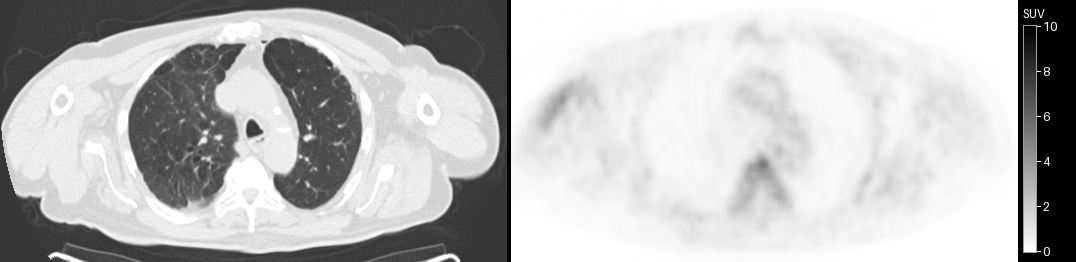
FDG PET/CT, transverse slice (lung window); left: CT; right: PET, darker meaning more uptake.
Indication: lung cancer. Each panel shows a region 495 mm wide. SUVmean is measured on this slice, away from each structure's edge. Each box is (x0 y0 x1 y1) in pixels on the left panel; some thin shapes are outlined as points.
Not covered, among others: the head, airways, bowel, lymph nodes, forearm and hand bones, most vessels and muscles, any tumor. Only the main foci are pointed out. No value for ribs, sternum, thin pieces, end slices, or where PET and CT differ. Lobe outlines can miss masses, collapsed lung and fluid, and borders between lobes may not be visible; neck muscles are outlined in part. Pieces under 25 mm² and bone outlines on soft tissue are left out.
Thoracic level.
[{"structure": "right lower lobe", "location": "(197 195 214 206)"}, {"structure": "left upper lobe", "location": "(263 38 360 209)", "uptake": "SUVmean about 0.4"}, {"structure": "right upper lobe", "location": "(127 44 243 209)", "uptake": "SUVmean about 0.4"}, {"structure": "aorta", "location": "(234 70 283 126) and (264 129 296 171)", "uptake": "SUVmean about 1.4"}, {"structure": "left deep back muscles", "location": "(257 209 287 226)", "uptake": "SUVmean about 1.0"}, {"structure": "right deep back muscles", "location": "(214 209 247 228)", "uptake": "SUVmean about 1.2"}, {"structure": "left humerus", "location": "(417 93 440 124)", "uptake": "SUVmean about 1.1"}, {"structure": "right humerus", "location": "(51 85 72 114)", "uptake": "SUVmean about 1.7"}, {"structure": "left scapula", "location": "outline 386,164 392,166 390,177 379,183 371,201 358,212 357,209 369,201 378,174"}, {"structure": "right scapula", "location": "outline 87,141 101,145 106,169 113,186 121,195 130,199 135,206 114,192 106,176 102,158 87,149"}, {"structure": "sternum", "location": "(223 22 254 40)"}, {"structure": "vertebrae (parts of two levels)", "location": "(229 158 267 186) and (254 187 280 211) and outline 237,189 240,190 240,196 245,201 245,205 234,206 217,216 218,207 233,198 and (248 207 254 231)", "uptake": "SUVmean about 3.7"}, {"structure": "right ribs", "location": "(138 58 165 86) and (120 112 126 132) and (126 152 136 175) and (216 181 234 207) and outline 147,198 167,209 182,213 186,217 196,217 196,219 190,222 172,222 158,214 147,202"}, {"structure": "left ribs", "location": "(304 36 339 63) and (360 92 370 114) and (361 129 370 152) and (338 173 360 205) and (266 182 283 206)"}]
Focal uptake in the right arm or shoulder, at (31 88 56 127): peak SUV 4.0 in this picture.